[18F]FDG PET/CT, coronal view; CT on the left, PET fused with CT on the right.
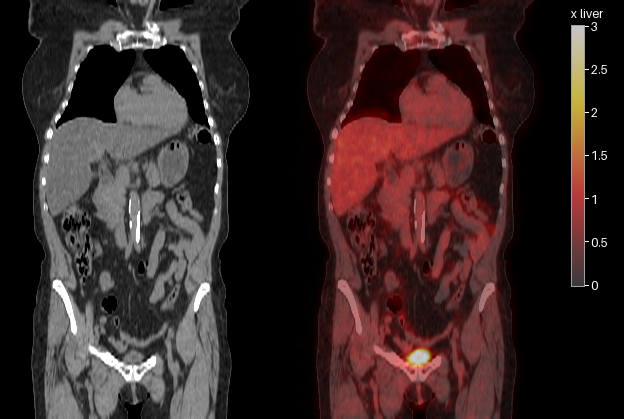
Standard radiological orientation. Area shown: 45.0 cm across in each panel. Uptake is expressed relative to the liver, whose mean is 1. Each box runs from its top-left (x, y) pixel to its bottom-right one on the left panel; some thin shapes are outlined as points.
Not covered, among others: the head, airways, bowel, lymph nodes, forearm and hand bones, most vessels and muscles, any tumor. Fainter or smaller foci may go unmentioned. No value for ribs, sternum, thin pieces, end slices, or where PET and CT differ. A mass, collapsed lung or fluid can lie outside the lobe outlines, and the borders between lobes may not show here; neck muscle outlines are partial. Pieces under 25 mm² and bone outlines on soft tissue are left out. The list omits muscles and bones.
The plane lies in the middle of the trunk.
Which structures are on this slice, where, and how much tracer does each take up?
Structures:
- Urinary bladder: (123, 350) to (142, 365); peak above 3 times the liver's mean, the top of the scale
- Liver: (46, 116) to (167, 215); here 1.0 times the whole liver's mean
- Right lower lobe: (64, 113) to (73, 115) and (60, 116) to (62, 121)
- Right middle lobe: (66, 81) to (119, 118); mean uptake 0.2 times the liver's
- Left upper lobe: (144, 47) to (207, 121); mean uptake 0.2 times the liver's
- Right upper lobe: (76, 47) to (134, 83); mean uptake 0.2 times the liver's
- Pancreas: (105, 175) to (129, 205) and (147, 163) to (159, 187); mean uptake 0.8 times the liver's
- Stomach: (157, 141) to (188, 187); mean uptake 0.4 times the liver's
- Myocardium: outline (164, 88) (180, 94) (187, 106) (187, 121) (182, 127) (175, 127) (174, 130) (169, 130) (168, 127) (158, 127) (157, 124) (153, 124) (150, 121) (148, 103) (151, 94) (155, 94) (156, 91) (163, 91); mean uptake 0.6 times the liver's
- Right atrium: (113, 78) to (136, 121); mean uptake 0.7 times the liver's
- Left ventricle: (158, 94) to (182, 124); mean uptake 0.7 times the liver's
- Right ventricle: (131, 75) to (164, 127); mean uptake 0.7 times the liver's
- Aorta: (128, 191) to (139, 240); mean uptake 0.8 times the liver's
- Left external iliac or femoral artery: (168, 328) to (173, 340)
- Left common iliac artery: (134, 241) to (139, 252)
- Left femoral artery: (175, 360) to (177, 365)
- Right common iliac artery: (125, 244) to (131, 259)
- Right external iliac artery: (94, 325) to (97, 330)
- Left external iliac or femoral vein: (166, 335) to (172, 365)
- Right external iliac or femoral vein: (94, 331) to (99, 343)
- Inferior vena cava: (114, 219) to (125, 246)
- Portal and splenic vein: (117, 169) to (127, 174) and (107, 147) to (113, 152)